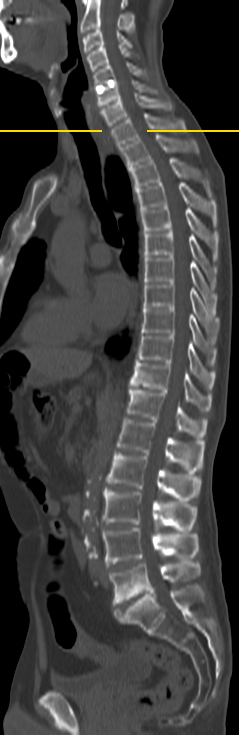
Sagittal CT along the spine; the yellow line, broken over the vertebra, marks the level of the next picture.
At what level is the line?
The line crosses the T1 vertebral body.
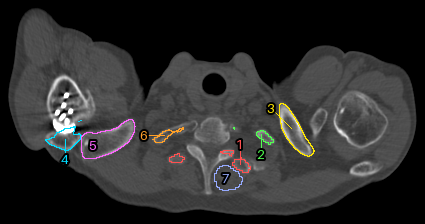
CT, axial slice, bone window.
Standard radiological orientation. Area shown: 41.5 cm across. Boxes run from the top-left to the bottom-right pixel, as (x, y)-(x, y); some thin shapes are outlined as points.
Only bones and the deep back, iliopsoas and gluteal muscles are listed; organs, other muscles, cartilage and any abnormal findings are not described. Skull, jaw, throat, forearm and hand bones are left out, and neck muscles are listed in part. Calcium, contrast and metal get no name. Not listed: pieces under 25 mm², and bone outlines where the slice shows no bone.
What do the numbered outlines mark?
1: T2 vertebra
2: left 1st rib
3: left clavicle
4: right scapula
5: right clavicle
6: right 1st rib
7: left deep back muscles
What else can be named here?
T1 vertebra: (194, 117)-(228, 144) and outline (186, 145) (198, 146) (209, 162) (219, 153) (230, 156) (213, 166) (210, 173) (211, 193) (203, 192) (205, 179) (202, 165) (189, 153)
Left 2nd rib: (251, 162)-(264, 169)
Left humerus: (333, 91)-(387, 148)
Right humerus: (46, 74)-(94, 131)
Left scapula: (310, 109)-(326, 149) and (350, 161)-(379, 177)
Right deep back muscles: (172, 160)-(199, 186)